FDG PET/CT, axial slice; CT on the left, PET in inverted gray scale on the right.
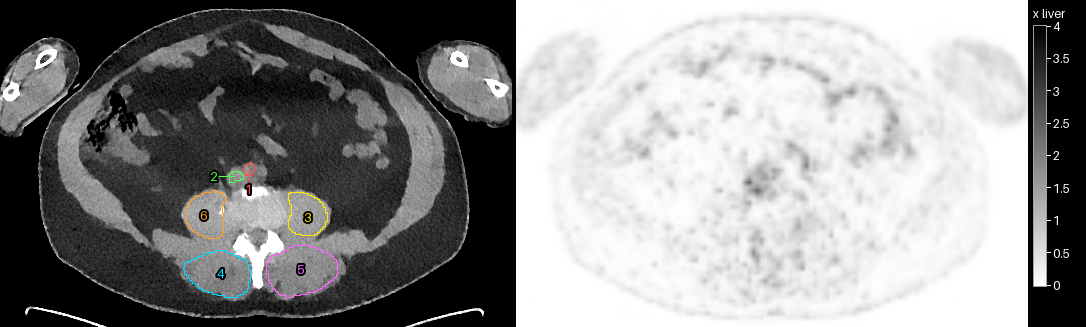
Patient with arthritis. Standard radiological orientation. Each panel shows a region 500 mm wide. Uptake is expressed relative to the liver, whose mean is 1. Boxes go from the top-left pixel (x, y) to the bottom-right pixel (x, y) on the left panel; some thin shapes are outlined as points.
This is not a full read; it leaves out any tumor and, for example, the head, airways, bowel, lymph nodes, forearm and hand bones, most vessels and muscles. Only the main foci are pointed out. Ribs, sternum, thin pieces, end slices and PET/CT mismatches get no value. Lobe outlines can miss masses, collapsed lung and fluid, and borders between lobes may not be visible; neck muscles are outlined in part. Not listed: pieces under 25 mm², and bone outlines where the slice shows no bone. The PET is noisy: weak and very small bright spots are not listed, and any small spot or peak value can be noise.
Abdomen.
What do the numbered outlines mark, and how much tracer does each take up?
1: right common iliac artery
2: inferior vena cava
3: left psoas, mean uptake 0.4 times the liver's
4: right deep back muscles, mean uptake 0.4 times the liver's
5: left deep back muscles, mean uptake 0.4 times the liver's
6: right psoas, mean uptake 0.3 times the liver's
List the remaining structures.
Left common iliac artery: (257, 165) to (267, 177)
Vertebrae (parts of two levels): (238, 186) to (275, 202) and (267, 232) to (283, 249) and (232, 233) to (246, 249) and outline (269, 240) (280, 251) (266, 253) (261, 270) (261, 286) (256, 286) (252, 279) (252, 260) (248, 254) (238, 254) (238, 249) (244, 241) (248, 241) (258, 253); mean uptake 0.6 times the liver's